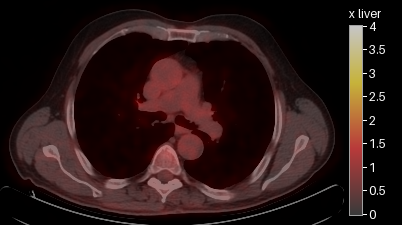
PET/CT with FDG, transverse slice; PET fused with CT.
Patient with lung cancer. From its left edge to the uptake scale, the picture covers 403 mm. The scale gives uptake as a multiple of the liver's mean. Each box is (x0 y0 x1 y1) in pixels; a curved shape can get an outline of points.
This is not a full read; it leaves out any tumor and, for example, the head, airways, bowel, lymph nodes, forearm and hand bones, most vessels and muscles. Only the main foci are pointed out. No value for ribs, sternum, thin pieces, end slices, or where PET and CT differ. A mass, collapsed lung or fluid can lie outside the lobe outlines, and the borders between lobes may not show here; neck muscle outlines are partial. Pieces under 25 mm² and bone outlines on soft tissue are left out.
Chest.
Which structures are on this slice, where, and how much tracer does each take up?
| Structure | Location | Uptake |
|---|---|---|
| left lower lobe | (184 131 262 188) | mean uptake 0.2 times the liver's |
| right lower lobe | outline 161,124 171,124 173,130 155,148 145,168 128,177 116,178 105,174 145,148 155,136 157,125 | - |
| left upper lobe | (187 42 274 151) | mean uptake 0.2 times the liver's |
| right upper lobe | (74 34 186 173) | mean uptake 0.2 times the liver's |
| aorta | (151 58 180 87) and (178 134 202 160) | mean uptake 0.7 times the liver's |
| pulmonary artery | outline 188,77 196,80 199,105 220,127 220,133 216,136 207,133 192,121 182,108 171,110 157,106 167,93 176,89 | mean uptake 0.7 times the liver's |
| left deep back muscles | (169 190 200 204) | mean uptake 0.4 times the liver's |
| right deep back muscles | (131 187 159 204) | mean uptake 0.4 times the liver's |
| left scapula | outline 302,135 307,137 305,146 295,154 288,167 263,188 263,184 274,177 291,159 294,153 295,142 | - |
| right scapula | outline 49,145 53,145 57,149 60,163 68,173 97,189 100,194 95,196 87,184 68,175 61,168 56,158 47,156 43,152 43,148 | - |
| sternum | (167 28 198 41) | - |
| vertebrae (parts of two levels) | (151 145 179 174) and (151 178 160 183) and (148 180 181 198) and (167 180 177 184) | mean uptake 0.8 times the liver's |
| right ribs | (67 102 74 135) and (76 151 92 174) and (141 168 151 180) and (107 179 126 188) | - |
| left ribs | (273 102 281 141) and (251 157 268 181) and (202 185 229 199) | - |